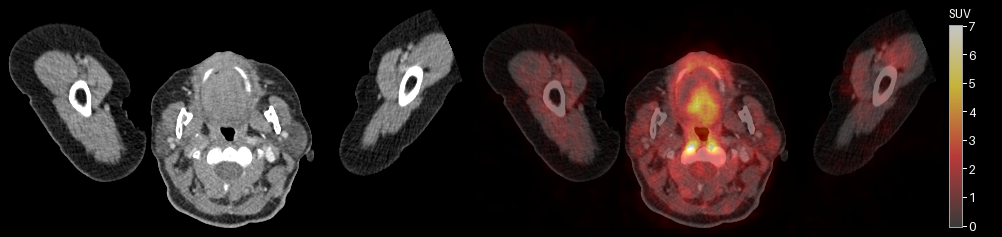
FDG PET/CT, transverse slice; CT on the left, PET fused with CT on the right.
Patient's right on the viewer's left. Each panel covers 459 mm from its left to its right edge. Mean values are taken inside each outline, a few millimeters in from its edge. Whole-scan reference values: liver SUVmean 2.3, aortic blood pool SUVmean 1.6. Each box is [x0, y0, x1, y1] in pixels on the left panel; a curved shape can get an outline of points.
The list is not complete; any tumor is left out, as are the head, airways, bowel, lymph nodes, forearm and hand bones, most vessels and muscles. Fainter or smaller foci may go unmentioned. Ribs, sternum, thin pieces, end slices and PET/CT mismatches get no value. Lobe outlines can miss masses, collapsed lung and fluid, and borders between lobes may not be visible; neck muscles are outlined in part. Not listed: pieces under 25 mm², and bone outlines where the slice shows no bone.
Level of the upper cervical spine.
The left humerus is at [399, 64, 423, 105], SUVmean 0.7. Right humerus [69, 79, 90, 115]: SUVmean 0.5. Cervical vertebrae (parts of two levels) at [239, 147, 250, 162] and [222, 147, 241, 162] and [207, 149, 221, 162] and [257, 149, 262, 157] and [193, 152, 199, 157].
There is a focus of increased uptake at the level of the upper neck, right of the midline, next to the spine (peak above SUV 7, the top of the scale), at [210, 133, 226, 154]. Increased uptake at the level of the upper neck, near the midline, in front of the spine covers [212, 85, 245, 152] (peak SUV 6.4 in this picture). There is a focus of increased uptake at the level of the upper neck, over 4 cm in front of the spine (peak SUV 3.5 in this picture), at [213, 62, 217, 72]. A focus of increased uptake lies at the level of the upper neck, over 4 cm in front of the spine, near the midline, at [235, 65, 241, 71]; peak SUV 3.3 in this picture. At the edge of a vertebra, degenerative change or muscle can take up FDG; infection, inflammation or a tumor can look the same.